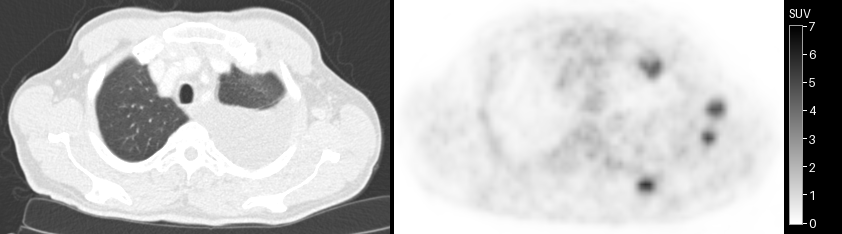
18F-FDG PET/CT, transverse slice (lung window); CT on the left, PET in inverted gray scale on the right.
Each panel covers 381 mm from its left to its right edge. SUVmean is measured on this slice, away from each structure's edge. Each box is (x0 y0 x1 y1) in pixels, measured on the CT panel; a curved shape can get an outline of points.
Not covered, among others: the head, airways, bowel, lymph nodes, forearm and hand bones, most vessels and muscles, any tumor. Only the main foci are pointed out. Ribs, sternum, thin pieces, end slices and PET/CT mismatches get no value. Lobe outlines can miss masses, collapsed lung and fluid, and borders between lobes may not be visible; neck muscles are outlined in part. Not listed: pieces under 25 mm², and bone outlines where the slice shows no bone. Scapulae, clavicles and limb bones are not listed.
Thoracic level.
| Structure | Location | Uptake |
|---|---|---|
| left upper lobe | (218 65 285 110) | SUVmean about 0.5 |
| right upper lobe | (95 57 188 161) | SUVmean about 0.4 |
| left deep back muscles | (192 168 221 194) | SUVmean about 0.8 |
| right deep back muscles | (154 165 185 191) | SUVmean about 0.8 |
| sternum | (163 22 228 45) | - |
| vertebrae (parts of two levels) | (175 122 206 141) and (158 144 222 176) | SUVmean about 1.3 |
| right ribs | (134 38 157 62) and (88 68 104 99) and outline 92,134 112,155 126,163 144,162 171,138 174,146 154,167 125,171 109,164 98,153 | - |
| left ribs | (238 35 254 62) and (282 65 299 99) and outline 209,142 228,161 241,168 245,176 244,174 225,172 222,165 208,151 and outline 291,148 293,151 285,164 273,173 257,178 248,176 271,165 | - |
Focal uptake in the chest, left of the midline, next to a left rib, at (243 177 261 192): peak SUV 5.6 in this picture. Focal uptake in the chest, left of the midline, at (308 131 321 145): peak SUV 4.9 in this picture. There is a focus of increased uptake at the level of the chest, 13 cm left of the midline (peak SUV 4.6 in this picture), at (312 101 330 117). There is a focus of increased uptake in the chest, left of the midline, next to the left upper lobe and a left rib (peak SUV 4.2 in this picture), at (246 59 267 77).